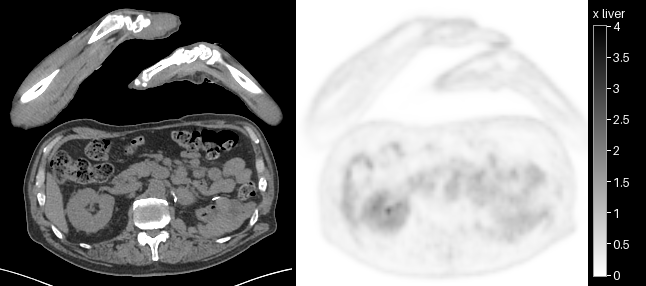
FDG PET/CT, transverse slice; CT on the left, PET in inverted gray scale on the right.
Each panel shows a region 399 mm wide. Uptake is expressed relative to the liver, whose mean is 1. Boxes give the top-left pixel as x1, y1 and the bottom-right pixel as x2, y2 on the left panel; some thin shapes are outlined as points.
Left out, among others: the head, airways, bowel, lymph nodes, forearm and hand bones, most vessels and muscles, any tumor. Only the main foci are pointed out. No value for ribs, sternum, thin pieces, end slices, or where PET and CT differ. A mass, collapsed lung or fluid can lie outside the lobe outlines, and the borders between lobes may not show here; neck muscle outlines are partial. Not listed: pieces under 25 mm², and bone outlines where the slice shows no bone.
The slice passes through the abdomen.
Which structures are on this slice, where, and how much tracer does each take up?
Right kidney, x1=67 y1=189 x2=113 y2=232, mean uptake 1.2 times the liver's. The liver is at x1=45 y1=171 x2=69 y2=234, here 0.9 times the whole liver's mean. The pancreas is at x1=124 y1=160 x2=155 y2=179, mean uptake 0.6 times the liver's. The spleen is at x1=196 y1=214 x2=245 y2=237, mean uptake 0.8 times the liver's. Aorta x1=148 y1=180 x2=165 y2=198: mean uptake 0.9 times the liver's. Inferior vena cava x1=123 y1=181 x2=140 y2=192: mean uptake 0.8 times the liver's. Left deep back muscles x1=160 y1=238 x2=209 y2=261: mean uptake 0.2 times the liver's. Right deep back muscles, x1=93 y1=242 x2=149 y2=264, mean uptake 0.2 times the liver's. The left psoas is at x1=172 y1=217 x2=183 y2=228. Right psoas at x1=127 y1=217 x2=133 y2=231. Vertebrae (parts of two levels), x1=136 y1=217 x2=169 y2=228 and x1=163 y1=232 x2=168 y2=237 and x1=138 y1=233 x2=145 y2=243 and x1=142 y1=234 x2=164 y2=259, mean uptake 0.4 times the liver's. Right ribs at x1=37 y1=193 x2=44 y2=203 and x1=52 y1=225 x2=60 y2=237 and x1=80 y1=244 x2=89 y2=247. Left ribs at x1=259 y1=178 x2=265 y2=190 and x1=251 y1=210 x2=256 y2=224 and x1=217 y1=237 x2=229 y2=242.